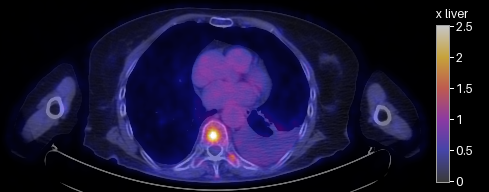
[18F]FDG PET/CT, axial view; fused image.
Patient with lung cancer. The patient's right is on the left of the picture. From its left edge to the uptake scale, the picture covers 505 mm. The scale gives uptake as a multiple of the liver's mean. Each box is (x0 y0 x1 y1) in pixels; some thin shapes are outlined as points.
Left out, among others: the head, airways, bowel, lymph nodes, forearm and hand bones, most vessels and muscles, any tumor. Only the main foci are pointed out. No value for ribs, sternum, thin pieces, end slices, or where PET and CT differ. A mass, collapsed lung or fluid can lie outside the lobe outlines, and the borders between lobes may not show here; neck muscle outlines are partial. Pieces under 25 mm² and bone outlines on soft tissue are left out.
Thoracic level.
Left lower lobe, (248 93 308 136), mean uptake 0.4 times the liver's. Right lower lobe, (126 91 214 163), mean uptake 0.3 times the liver's. Right middle lobe (126 52 194 99): mean uptake 0.3 times the liver's. Left upper lobe outline 227,27 253,27 275,36 297,59 305,75 308,93 291,93 278,102 267,103 274,88 274,80 265,59 255,49 244,44 218,39 217,35: mean uptake 0.2 times the liver's. The right upper lobe is at (139 22 220 60), mean uptake 0.2 times the liver's. Myocardium at (249 70 267 90). Left atrium (203 83 252 106): mean uptake 0.8 times the liver's. The right atrium is at (191 59 205 85). The aorta is at (199 53 229 79) and (222 105 244 127), mean uptake 0.8 times the liver's. Junction of the right ventricular outflow tract and the main pulmonary artery: (227 49 251 69). Left deep back muscles: (220 163 245 174). Right deep back muscles: (189 163 211 175). Left humerus, (374 105 390 124), mean uptake 0.2 times the liver's. Right humerus, (46 96 64 118), mean uptake 0.2 times the liver's. The sternum is at (210 17 232 27). Vertebrae (parts of two levels) at (192 121 238 167) and (213 163 217 175). The right ribs are at (126 62 135 77) and (119 88 124 99) and (120 105 125 116) and (127 124 133 138) and (175 146 200 170) and (142 151 157 168). Left ribs: (302 64 309 79) and (310 89 315 100) and (308 105 312 117) and (299 124 306 137) and (228 145 256 169) and (275 152 290 167).
A focus of increased uptake lies in the spine, at (208 130 217 139); peak above 2.5 times the liver's mean, the top of the scale.